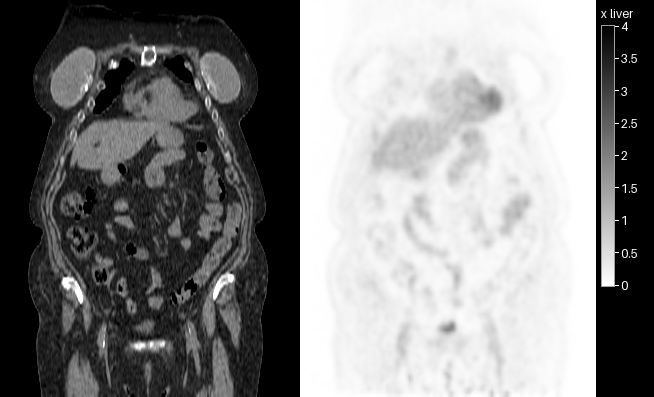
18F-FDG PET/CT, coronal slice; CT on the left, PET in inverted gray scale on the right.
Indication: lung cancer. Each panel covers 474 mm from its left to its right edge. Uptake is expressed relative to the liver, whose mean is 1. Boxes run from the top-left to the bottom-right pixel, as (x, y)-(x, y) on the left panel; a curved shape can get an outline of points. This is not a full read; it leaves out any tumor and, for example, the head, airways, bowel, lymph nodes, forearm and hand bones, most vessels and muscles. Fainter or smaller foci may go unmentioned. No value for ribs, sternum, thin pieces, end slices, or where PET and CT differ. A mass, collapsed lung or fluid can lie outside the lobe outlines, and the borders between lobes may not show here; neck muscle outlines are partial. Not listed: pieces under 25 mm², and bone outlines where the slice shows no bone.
The plane lies in the front part of the trunk.
On this slice:
Liver: (71, 119)-(165, 168); here 0.9 times the whole liver's mean
Right middle lobe: (95, 75)-(124, 112)
Left upper lobe: (166, 56)-(192, 80)
Right upper lobe: (106, 59)-(132, 77)
Stomach: (156, 125)-(184, 149) and (101, 169)-(119, 183); mean uptake 0.9 times the liver's
Myocardium: (185, 103)-(196, 112)
Right atrium: (122, 91)-(137, 108)
Right ventricle: (138, 78)-(189, 121); mean uptake 0.9 times the liver's
Left external iliac or femoral artery: (188, 322)-(198, 346)
Right external iliac or femoral artery: (97, 325)-(105, 346)
Left femoral vein: (186, 334)-(190, 343)
Left gluteus minimus: (219, 291)-(226, 299)
Left iliopsoas: (202, 284)-(214, 333); mean uptake 0.3 times the liver's
Right iliopsoas: (83, 300)-(90, 327)
Left ilium: outline (226, 272) (228, 272) (229, 275) (232, 275) (233, 280) (229, 280) (228, 283) (223, 283) (217, 296) (213, 299) (217, 281) (221, 275) (225, 275); mean uptake 0.4 times the liver's
Left pubic bone near the pubic tubercle: (149, 341)-(163, 349)
Right ilium: (62, 278)-(82, 302); mean uptake 0.5 times the liver's
Right pubic bone near the pubic tubercle: (133, 344)-(144, 349)
Sternum: (142, 47)-(156, 65)
Right ribs: (110, 63)-(112, 68) and (88, 100)-(94, 105) and (78, 113)-(84, 121)
Left ribs: (195, 78)-(199, 90) and (205, 94)-(209, 108) and (212, 109)-(217, 121)